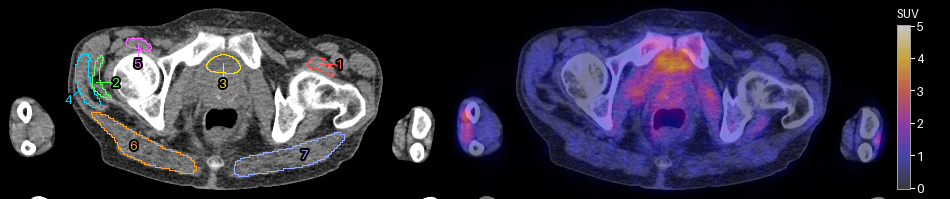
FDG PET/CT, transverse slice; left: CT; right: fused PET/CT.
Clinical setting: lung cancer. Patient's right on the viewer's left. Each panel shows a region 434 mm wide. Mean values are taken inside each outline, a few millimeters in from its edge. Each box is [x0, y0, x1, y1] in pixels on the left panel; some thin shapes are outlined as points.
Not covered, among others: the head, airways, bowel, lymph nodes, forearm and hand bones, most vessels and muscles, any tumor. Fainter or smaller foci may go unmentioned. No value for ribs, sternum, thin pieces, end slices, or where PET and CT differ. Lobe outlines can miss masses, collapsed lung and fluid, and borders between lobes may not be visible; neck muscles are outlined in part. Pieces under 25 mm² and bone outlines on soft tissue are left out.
Pelvis.
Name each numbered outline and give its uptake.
1: left iliopsoas, SUVmean about 0.7
2: right gluteus minimus
3: urinary bladder, peak SUV 3.8 in this picture
4: right gluteus medius, SUVmean about 0.8
5: right iliopsoas
6: right gluteus maximus, SUVmean about 0.7
7: left gluteus maximus, SUVmean about 0.7
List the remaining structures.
Left femoral artery: [295, 49, 305, 57]
Right femoral artery: [154, 38, 160, 45]
Left femoral vein: [286, 51, 294, 57]
Right femoral vein: [161, 38, 171, 47]
Left acetabulum and ischium: [272, 89, 303, 142]; SUVmean about 1.0
Left pubic bone: [229, 32, 260, 68]; SUVmean about 1.9
Right hip bone: outline 200,32 222,37 223,47 194,65 181,63 173,72 163,100 163,127 157,130 132,107 129,98 159,92 164,75 157,63 158,58 185,48; SUVmean about 1.2
Coccyx or lowest sacrum: [209, 158, 220, 168]
Left femur: [289, 70, 365, 127]; SUVmean about 0.5
Right femur: [112, 53, 158, 99]; SUVmean about 0.4